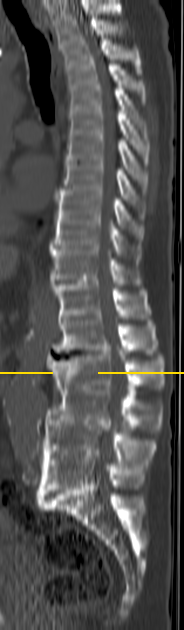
Sagittal CT along the spine; the yellow line, broken over the vertebra, marks the level of the next picture.
The slice is at L2.
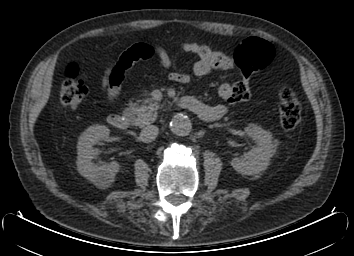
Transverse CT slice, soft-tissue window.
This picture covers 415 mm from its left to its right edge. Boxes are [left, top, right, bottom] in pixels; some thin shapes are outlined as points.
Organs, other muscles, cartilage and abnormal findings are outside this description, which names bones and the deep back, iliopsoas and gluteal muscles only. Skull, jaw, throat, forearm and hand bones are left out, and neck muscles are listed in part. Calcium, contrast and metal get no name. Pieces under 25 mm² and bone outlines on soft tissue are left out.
L2 vertebra: [156, 146, 197, 238] and [157, 213, 163, 219]. Left deep back muscles: [182, 205, 227, 241]. The right deep back muscles are at [121, 207, 170, 237]. Left psoas: [203, 152, 219, 194]. Right psoas at [134, 161, 147, 192].